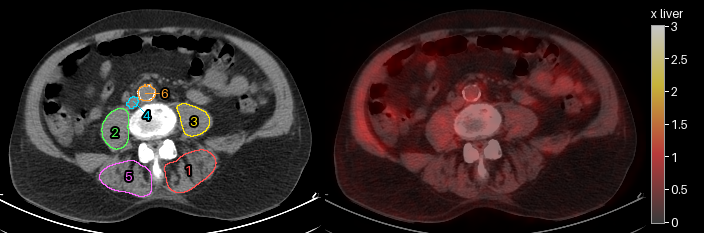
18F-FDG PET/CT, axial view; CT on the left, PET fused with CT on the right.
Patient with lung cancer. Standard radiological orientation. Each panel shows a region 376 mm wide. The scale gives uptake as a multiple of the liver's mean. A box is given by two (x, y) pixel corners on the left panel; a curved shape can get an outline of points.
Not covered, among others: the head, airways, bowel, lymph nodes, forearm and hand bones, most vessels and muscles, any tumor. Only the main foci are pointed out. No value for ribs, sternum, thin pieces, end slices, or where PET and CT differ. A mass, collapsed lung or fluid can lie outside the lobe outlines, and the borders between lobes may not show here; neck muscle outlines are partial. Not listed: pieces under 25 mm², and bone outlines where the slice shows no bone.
The slice passes through the abdomen.
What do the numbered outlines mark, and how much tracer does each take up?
1: left deep back muscles, mean uptake 0.3 times the liver's
2: right psoas, mean uptake 0.7 times the liver's
3: left psoas, mean uptake 0.5 times the liver's
4: inferior vena cava
5: right deep back muscles, mean uptake 0.4 times the liver's
6: aorta, mean uptake 0.7 times the liver's
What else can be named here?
Vertebrae (parts of two levels): (129, 104)-(174, 134) and (164, 139)-(176, 157) and (138, 144)-(145, 161) and (159, 146)-(171, 158) and (143, 148)-(153, 161) and (154, 167)-(160, 173)